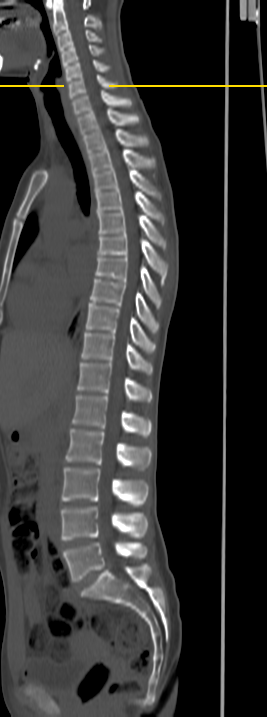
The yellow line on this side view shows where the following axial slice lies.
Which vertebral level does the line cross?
The slice is at C6.
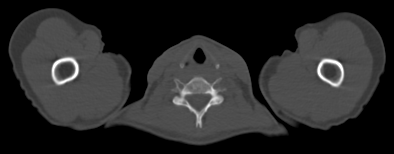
Axial CT, bone window.
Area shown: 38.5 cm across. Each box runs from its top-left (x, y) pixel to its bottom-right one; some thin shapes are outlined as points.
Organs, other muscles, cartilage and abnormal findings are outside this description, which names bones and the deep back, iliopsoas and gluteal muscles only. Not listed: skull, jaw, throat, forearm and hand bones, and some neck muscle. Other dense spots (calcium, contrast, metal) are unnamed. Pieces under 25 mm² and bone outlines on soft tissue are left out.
[{"structure": "C6 vertebra", "location": "outline (193, 78) (203, 78) (210, 84) (220, 78) (212, 88) (224, 89) (217, 93) (223, 100) (208, 106) (201, 116) (201, 126) (196, 126) (196, 115) (187, 106) (173, 103) (175, 96) (181, 97) (178, 91) (172, 91) (176, 86) (175, 79) (186, 84)"}, {"structure": "left humerus", "location": "(317, 57) to (344, 88)"}, {"structure": "right humerus", "location": "(51, 56) to (78, 86)"}, {"structure": "left deep back muscles (part)", "location": "(205, 110) to (224, 128)"}, {"structure": "right deep back muscles (part)", "location": "(172, 113) to (191, 126)"}]